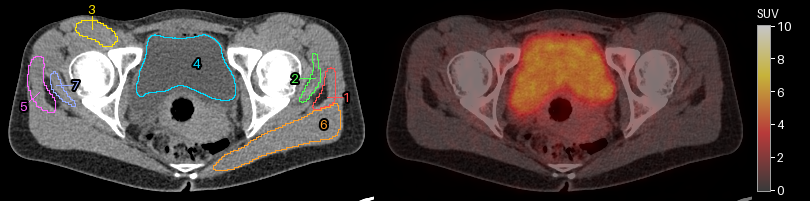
18F-FDG PET/CT, axial slice; CT on the left, PET fused with CT on the right.
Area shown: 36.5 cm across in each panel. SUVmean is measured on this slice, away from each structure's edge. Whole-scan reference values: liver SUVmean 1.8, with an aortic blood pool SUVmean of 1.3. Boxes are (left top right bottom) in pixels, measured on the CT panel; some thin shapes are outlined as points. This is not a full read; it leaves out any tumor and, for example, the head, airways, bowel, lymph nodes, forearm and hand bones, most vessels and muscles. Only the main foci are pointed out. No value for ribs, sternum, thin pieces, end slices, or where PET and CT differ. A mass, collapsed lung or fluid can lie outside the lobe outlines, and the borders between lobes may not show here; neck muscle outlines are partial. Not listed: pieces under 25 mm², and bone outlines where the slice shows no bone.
Pelvis.
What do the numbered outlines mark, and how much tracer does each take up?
1: left gluteus medius, SUVmean 0.6
2: left gluteus minimus
3: right iliopsoas, SUVmean 0.5
4: urinary bladder, peak SUV 6.3 in this picture
5: right gluteus medius, SUVmean 0.6
6: left gluteus maximus, SUVmean 0.5
7: right gluteus minimus
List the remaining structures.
Left femoral artery: (244 28 252 35)
Right femoral artery: (116 30 123 36)
Left external iliac or femoral vein: (235 31 246 44)
Right external iliac or femoral vein: (122 33 134 42)
Right gluteus maximus: outline 36,110 66,117 121,140 157,160 161,170 150,170 95,150 42,143 31,129 31,116; SUVmean 0.5
Left iliopsoas: (250 19 291 47); SUVmean 0.6
Left hip bone around the acetabulum: outline 241,47 258,50 261,54 249,76 255,92 259,96 272,94 288,99 251,136 247,135 247,130 252,122 252,100 241,73 227,58 227,48; SUVmean 1.3
Right hip bone around the acetabulum: outline 132,47 141,48 141,58 127,71 121,88 117,105 119,135 82,100 87,96 107,96 113,92 119,73 108,51; SUVmean 1.2
Sacrum: (172 164 200 172)
Left femur: (256 50 301 97); SUVmean 0.6
Right femur: (69 51 114 98); SUVmean 0.5